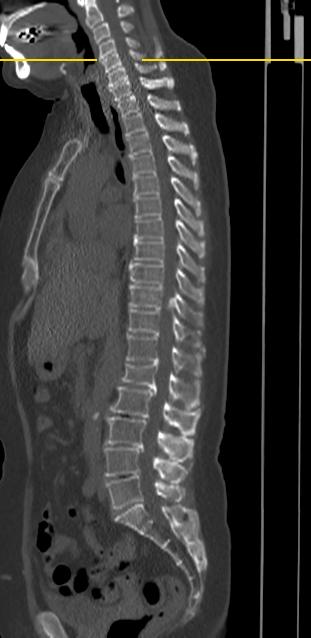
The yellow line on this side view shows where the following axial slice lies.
The line crosses the C5 vertebral body.
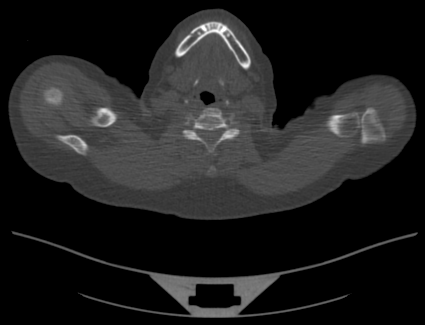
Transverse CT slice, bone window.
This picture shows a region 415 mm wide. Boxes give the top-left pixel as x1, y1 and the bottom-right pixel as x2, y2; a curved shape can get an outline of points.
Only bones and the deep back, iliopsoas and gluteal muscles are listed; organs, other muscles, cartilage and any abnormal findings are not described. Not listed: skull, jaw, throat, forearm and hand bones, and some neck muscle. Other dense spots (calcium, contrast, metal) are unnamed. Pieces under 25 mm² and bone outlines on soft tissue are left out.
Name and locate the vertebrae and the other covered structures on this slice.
Anatomy:
- C5: x1=185 y1=109 x2=235 y2=129 and x1=183 y1=133 x2=201 y2=140 and x1=217 y1=132 x2=238 y2=141
- Part of C6: x1=225 y1=129 x2=238 y2=134 and x1=183 y1=130 x2=193 y2=132
- Left clavicle: x1=326 y1=113 x2=359 y2=136
- Right clavicle: x1=80 y1=108 x2=117 y2=126
- Right humerus: x1=42 y1=84 x2=67 y2=110
- Left scapula: x1=360 y1=108 x2=384 y2=144
- Right scapula: x1=56 y1=134 x2=88 y2=154
- Left paraspinal muscles (part): x1=219 y1=145 x2=238 y2=169
- Right paraspinal muscles (part): x1=179 y1=147 x2=202 y2=168